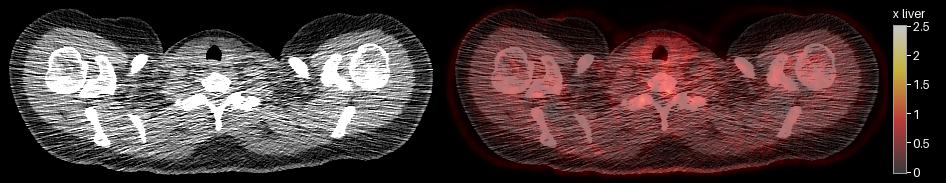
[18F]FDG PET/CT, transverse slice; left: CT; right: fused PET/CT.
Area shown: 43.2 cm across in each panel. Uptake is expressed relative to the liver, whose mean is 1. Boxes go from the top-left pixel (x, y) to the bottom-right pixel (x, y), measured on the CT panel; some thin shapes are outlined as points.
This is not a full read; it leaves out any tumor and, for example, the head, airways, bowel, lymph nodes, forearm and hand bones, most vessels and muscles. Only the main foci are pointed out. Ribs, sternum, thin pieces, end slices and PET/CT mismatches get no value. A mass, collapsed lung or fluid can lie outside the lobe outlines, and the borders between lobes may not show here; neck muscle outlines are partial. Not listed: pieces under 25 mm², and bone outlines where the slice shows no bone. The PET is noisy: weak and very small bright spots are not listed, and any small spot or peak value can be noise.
Level of the thoracic inlet.
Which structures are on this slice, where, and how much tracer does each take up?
Left lobe of the thyroid: (221, 48) to (232, 65). Right lobe of the thyroid at (197, 45) to (208, 64). Left paraspinal muscles, (224, 109) to (252, 134), about 0.4 x liver. Right paraspinal muscles, (185, 109) to (212, 134), about 0.4 x liver. Left clavicle at (289, 57) to (308, 78). Right clavicle: (130, 54) to (146, 74). Left humerus, (348, 43) to (389, 89), about 0.5 x liver. Right humerus (45, 47) to (88, 94): about 0.5 x liver. The left scapula is at (319, 54) to (355, 92) and (332, 106) to (355, 137), about 0.6 x liver. The right scapula is at (78, 55) to (115, 98) and (84, 107) to (110, 145) and (131, 118) to (142, 137), about 0.5 x liver. Vertebrae (parts of two levels), (202, 73) to (230, 91) and (227, 93) to (250, 109) and (182, 94) to (206, 109) and (206, 103) to (225, 128), about 0.8 x liver. The right rib is at (176, 99) to (181, 105). Left rib: (247, 96) to (259, 104).